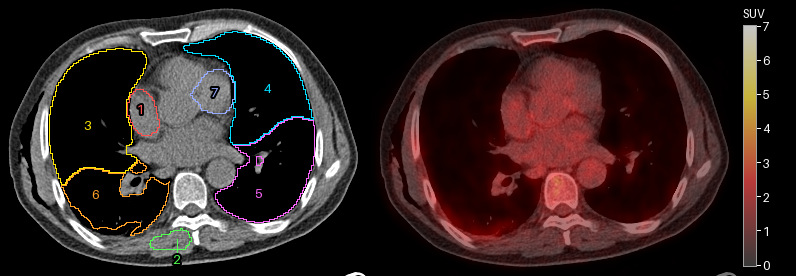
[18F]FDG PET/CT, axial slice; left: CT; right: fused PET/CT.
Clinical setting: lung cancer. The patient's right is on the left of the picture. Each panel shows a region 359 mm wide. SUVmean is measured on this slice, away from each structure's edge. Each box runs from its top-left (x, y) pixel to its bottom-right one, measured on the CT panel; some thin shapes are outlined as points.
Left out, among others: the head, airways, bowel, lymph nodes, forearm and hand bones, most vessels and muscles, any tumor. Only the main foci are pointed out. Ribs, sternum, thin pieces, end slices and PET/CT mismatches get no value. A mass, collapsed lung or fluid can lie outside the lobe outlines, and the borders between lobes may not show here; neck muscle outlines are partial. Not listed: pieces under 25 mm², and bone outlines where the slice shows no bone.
The slice passes through the chest.
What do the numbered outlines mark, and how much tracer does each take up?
1: right atrium, mean SUV 1.7
2: right paraspinal muscles, mean SUV 0.9
3: middle lobe of the right lung, mean SUV 0.4
4: upper lobe of the left lung, mean SUV 0.4
5: lower lobe of the left lung, mean SUV 0.6
6: lower lobe of the right lung, mean SUV 0.8
7: heart muscle, mean SUV 1.2
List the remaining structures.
Left atrium: (155, 119) to (217, 164); mean SUV 1.9
Left ventricle: (192, 100) to (199, 108)
Right ventricle: (157, 56) to (208, 92); mean SUV 1.4
Aorta: (158, 96) to (191, 124) and (206, 159) to (234, 188); mean SUV 1.9
Left paraspinal muscles: (201, 228) to (242, 245); mean SUV 0.8
Left scapula: (327, 162) to (338, 177)
Sternum: (146, 28) to (190, 45)
Vertebrae (parts of two levels): (173, 173) to (206, 209) and (172, 214) to (226, 230) and (193, 231) to (199, 244); mean SUV 2.4
Right ribs: (41, 111) to (48, 159) and (53, 180) to (65, 209) and (72, 220) to (103, 247)
Left ribs: outline (247, 26) (273, 37) (281, 45) (288, 48) (296, 59) (300, 70) (282, 48) (262, 36) (249, 33) (246, 31) and (315, 131) to (322, 165) and (301, 179) to (314, 207) and (249, 222) to (286, 232)